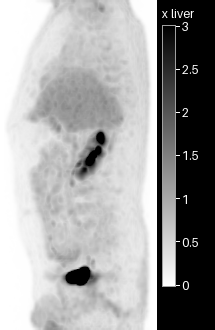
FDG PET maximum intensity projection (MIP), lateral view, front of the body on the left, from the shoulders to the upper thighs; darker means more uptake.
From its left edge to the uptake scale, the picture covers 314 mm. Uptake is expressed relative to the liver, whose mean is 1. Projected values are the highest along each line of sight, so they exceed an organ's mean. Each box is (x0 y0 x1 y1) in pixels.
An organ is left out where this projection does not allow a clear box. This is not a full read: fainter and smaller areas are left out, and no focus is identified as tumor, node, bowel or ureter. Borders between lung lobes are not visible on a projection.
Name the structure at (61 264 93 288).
Urinary bladder, peak over 3 x liver, where the scale ends.
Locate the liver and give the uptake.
At (24 65 124 135); projected value about 1.1 x the liver's mean.
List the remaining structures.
Kidney region: (69 117 113 180); peak over 3 x liver, where the scale ends